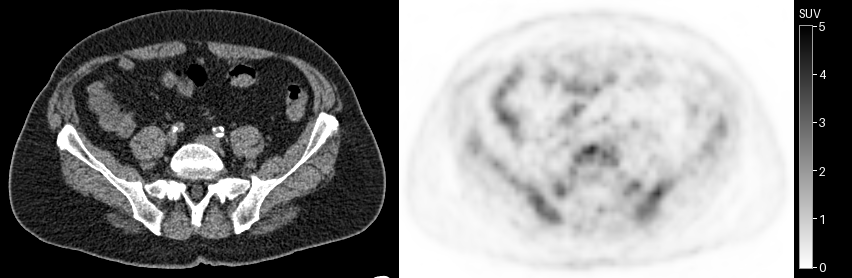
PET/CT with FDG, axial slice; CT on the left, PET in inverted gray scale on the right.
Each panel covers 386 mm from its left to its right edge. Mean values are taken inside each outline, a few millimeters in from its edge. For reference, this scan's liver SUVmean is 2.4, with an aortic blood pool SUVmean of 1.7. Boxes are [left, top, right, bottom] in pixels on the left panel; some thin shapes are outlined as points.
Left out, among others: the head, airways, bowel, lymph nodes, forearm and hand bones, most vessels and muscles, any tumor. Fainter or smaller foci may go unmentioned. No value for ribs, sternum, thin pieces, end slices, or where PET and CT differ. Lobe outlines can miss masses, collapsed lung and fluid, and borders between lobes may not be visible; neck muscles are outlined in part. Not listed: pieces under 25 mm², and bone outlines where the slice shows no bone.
The slice passes through the pelvis.
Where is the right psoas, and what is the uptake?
At [131, 127, 164, 161]; SUVmean 0.8.
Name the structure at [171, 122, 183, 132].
Right iliac artery.
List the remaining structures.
Left iliacus: outline 310,121 313,121 312,134 303,154 281,171 262,177 259,168 289,147; SUVmean 0.8
Right common iliac vein: [165, 132, 176, 144]
Right gluteus maximus: [104, 213, 135, 232]; SUVmean 0.6
Left iliac artery: [213, 127, 224, 137]
Sacrum: outline 225,178 246,179 249,187 224,200 214,192 198,220 193,220 193,212 183,194 159,198 144,187 159,179 178,182 184,185 184,194 196,205 208,194 210,185 and [177, 175, 213, 178]; SUVmean 1.9
Right ilium: outline 65,124 72,124 87,151 117,178 140,182 147,200 163,213 160,234 154,234 134,217 127,196 101,172 57,144 57,135; SUVmean 2.0
Vertebra: [170, 144, 223, 171]; SUVmean 2.8
Left psoas: [230, 127, 263, 157]; SUVmean 0.7
Right gluteus medius: outline 60,153 73,156 98,173 127,199 129,211 113,208 71,186 60,169; SUVmean 0.7
Left gluteus medius: outline 333,136 337,138 338,147 332,174 306,195 277,208 265,209 271,193 304,167; SUVmean 0.6
Left gluteus maximus: [261, 205, 298, 229]; SUVmean 0.4
Right iliacus: outline 85,138 109,152 117,161 135,168 138,175 127,178 116,174 88,149; SUVmean 0.7
Left iliac vein: [197, 135, 221, 151]
Right deep back muscles: [164, 202, 190, 237]; SUVmean 0.9
Left deep back muscles: [202, 205, 229, 237]; SUVmean 0.9
Left ilium: outline 321,112 335,118 335,129 303,163 270,188 261,201 258,218 249,228 234,231 231,215 250,192 254,176 267,181 284,175 307,149; SUVmean 2.2